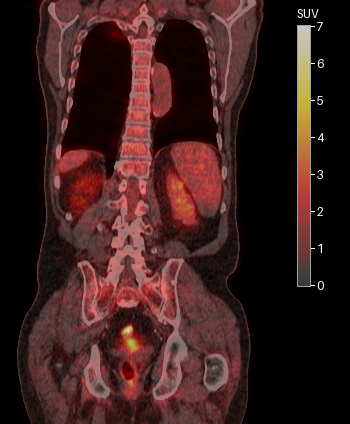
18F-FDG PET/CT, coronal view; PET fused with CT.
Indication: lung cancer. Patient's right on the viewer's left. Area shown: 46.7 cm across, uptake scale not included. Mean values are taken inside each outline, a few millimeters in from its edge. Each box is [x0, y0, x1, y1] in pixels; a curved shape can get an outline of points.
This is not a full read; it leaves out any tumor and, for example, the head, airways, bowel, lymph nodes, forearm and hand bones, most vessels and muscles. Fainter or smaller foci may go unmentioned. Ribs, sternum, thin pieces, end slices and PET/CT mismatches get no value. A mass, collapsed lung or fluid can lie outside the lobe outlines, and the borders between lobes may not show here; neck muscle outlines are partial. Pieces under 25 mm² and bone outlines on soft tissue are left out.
The plane lies in the back part of the trunk.
Structures:
- Left kidney: [166, 176, 195, 224]; SUVmean 2.8
- Liver: [60, 150, 89, 172]; SUVmean 1.9
- Left lower lobe: [153, 26, 216, 153]; SUVmean 0.4
- Right lower lobe: [62, 64, 130, 175]; SUVmean 0.4
- Left upper lobe: [165, 21, 203, 42]
- Right upper lobe: [77, 23, 129, 76]; SUVmean 0.4
- Spleen: [170, 143, 221, 217]; SUVmean 1.9
- Aorta: [151, 62, 171, 117]; SUVmean 1.5
- Left deep back muscles: [149, 0, 168, 16]; SUVmean 1.2
- Right deep back muscles: [121, 0, 138, 18] and [94, 250, 106, 262]; SUVmean 1.2
- Left gluteus maximus: [229, 321, 237, 355] and [210, 409, 216, 419]; SUVmean 0.7
- Right gluteus maximus: [29, 291, 67, 423]; SUVmean 0.7
- Left gluteus medius: [180, 266, 231, 352]; SUVmean 0.8
- Right gluteus medius: [57, 266, 81, 331]; SUVmean 0.7
- Left gluteus minimus: [188, 336, 202, 346]
- Left psoas: [149, 191, 158, 222]
- Left hip bone: [152, 257, 187, 399]; SUVmean 1.1
- Right ilium: [77, 261, 99, 325]; SUVmean 1.5
- Right hip bone: [83, 343, 109, 399]; SUVmean 0.8
- Sacrum: [95, 272, 162, 318]; SUVmean 1.7
- Left femur: [204, 355, 227, 389]; SUVmean 0.4
- Left scapula: outline 239,0 254,0 254,5 245,10 229,28 231,48 225,95 221,100 220,96 224,89 229,53 229,36 225,24 215,18 215,15 221,19 226,19 237,8; SUVmean 0.8
- Right scapula: outline 50,4 53,4 56,18 61,23 68,23 75,19 62,32 60,41 62,85 59,78 59,41 61,32 59,24 52,18 48,10; SUVmean 1.0
- Vertebrae (parts of 17 levels): [140, 4, 147, 14] and [133, 13, 153, 22] and [130, 23, 138, 33] and [146, 23, 153, 38] and [133, 39, 151, 53] and [132, 54, 150, 68] and [132, 68, 148, 82] and [130, 83, 148, 95] and [128, 96, 148, 110] and [125, 111, 150, 125] and [123, 126, 150, 140] and [119, 143, 150, 158] and [119, 159, 150, 177] and [119, 180, 126, 190] and [138, 180, 145, 194] and [107, 195, 126, 213] and [135, 201, 147, 215] and [112, 216, 151, 247] and [97, 223, 101, 230] and outline 113,236 115,236 118,250 122,250 124,246 132,246 136,250 141,236 144,250 140,251 140,256 136,262 135,257 126,252 120,257 118,265 115,264 116,248 111,247 and [151, 248, 155, 252] and [107, 257, 122, 275] and [132, 257, 150, 275]; SUVmean 2.0
- Right ribs: [87, 17, 108, 25] and [116, 21, 126, 29] and [77, 30, 86, 40] and [127, 36, 133, 42] and [74, 45, 80, 55] and [71, 62, 77, 72] and [68, 79, 73, 91] and [66, 98, 71, 112] and [62, 120, 66, 132] and [55, 144, 59, 158] and [114, 161, 118, 170] and [54, 176, 58, 188] and [65, 214, 70, 219]
- Left ribs: [194, 21, 207, 31] and [156, 24, 161, 29] and [152, 38, 154, 44] and [205, 38, 212, 46] and [208, 53, 214, 63] and [210, 68, 215, 78] and [212, 86, 215, 98] and [213, 107, 217, 123] and [216, 133, 221, 149] and [222, 167, 226, 177] and [221, 204, 225, 213]
Further areas of uptake in the abdomen or pelvis: [126, 338, 136, 350] and [123, 326, 131, 335]; brightest of these: peak above SUV 7, the top of the scale.